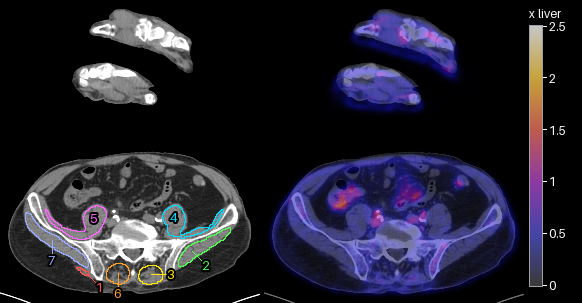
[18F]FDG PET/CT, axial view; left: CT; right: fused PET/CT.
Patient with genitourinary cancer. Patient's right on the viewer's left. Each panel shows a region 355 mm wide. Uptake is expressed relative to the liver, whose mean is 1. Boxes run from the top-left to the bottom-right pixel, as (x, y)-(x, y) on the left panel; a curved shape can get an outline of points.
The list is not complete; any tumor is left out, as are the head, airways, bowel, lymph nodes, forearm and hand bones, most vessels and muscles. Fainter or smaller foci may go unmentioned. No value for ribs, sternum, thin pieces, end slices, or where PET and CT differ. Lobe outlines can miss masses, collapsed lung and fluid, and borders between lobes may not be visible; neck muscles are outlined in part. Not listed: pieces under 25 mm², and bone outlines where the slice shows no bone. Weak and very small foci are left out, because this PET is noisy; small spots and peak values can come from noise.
The slice passes through the pelvis.
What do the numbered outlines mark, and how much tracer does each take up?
1: right gluteus maximus
2: left gluteus medius, mean uptake 0.3 times the liver's
3: left deep back muscles, mean uptake 0.5 times the liver's
4: left iliopsoas, mean uptake 0.3 times the liver's
5: right iliopsoas, mean uptake 0.3 times the liver's
6: right deep back muscles, mean uptake 0.4 times the liver's
7: right gluteus medius, mean uptake 0.3 times the liver's
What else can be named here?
Left iliac artery: (154, 213)-(161, 221)
Right iliac artery: (113, 210)-(116, 217)
Left iliac vein: (142, 213)-(155, 222)
Right iliac vein: (107, 218)-(116, 226)
Left ilium: outline (231, 203) (236, 208) (236, 222) (186, 243) (175, 259) (174, 270) (168, 278) (165, 275) (164, 266) (175, 241) (193, 239) (211, 231); mean uptake 0.6 times the liver's
Right ilium: outline (32, 193) (36, 194) (43, 216) (52, 227) (72, 240) (82, 242) (90, 240) (91, 249) (100, 257) (104, 268) (101, 279) (96, 279) (93, 275) (89, 259) (79, 246) (39, 222) (28, 204) (27, 197); mean uptake 0.5 times the liver's
Sacrum: (91, 233)-(174, 262); mean uptake 0.4 times the liver's
Vertebra: (125, 220)-(156, 238) and (145, 257)-(151, 261); mean uptake 0.4 times the liver's